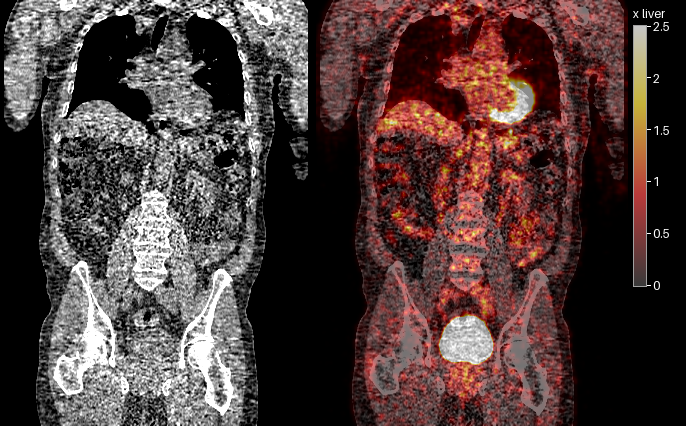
18F-FDG PET/CT, coronal slice; CT on the left, PET fused with CT on the right.
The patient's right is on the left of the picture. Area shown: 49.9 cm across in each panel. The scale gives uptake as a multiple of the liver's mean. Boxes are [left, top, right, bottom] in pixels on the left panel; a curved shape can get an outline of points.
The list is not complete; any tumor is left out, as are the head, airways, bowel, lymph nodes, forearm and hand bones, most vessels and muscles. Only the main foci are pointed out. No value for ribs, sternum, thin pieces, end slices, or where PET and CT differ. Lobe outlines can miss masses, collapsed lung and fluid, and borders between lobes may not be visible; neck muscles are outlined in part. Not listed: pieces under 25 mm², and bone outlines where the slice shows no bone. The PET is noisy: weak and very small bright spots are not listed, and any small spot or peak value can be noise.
The plane lies in the middle of the trunk.
Right adrenal gland: [133, 148, 140, 163]. Left kidney at [184, 173, 214, 216]. Liver [63, 101, 145, 147]: here 0.9 times the whole liver's mean. The left lower lobe is at [225, 107, 244, 118] and [180, 132, 188, 135] and [214, 110, 221, 112]. Right lower lobe, [66, 88, 148, 121], mean uptake 0.4 times the liver's. The right middle lobe is at [74, 73, 132, 96], mean uptake 0.3 times the liver's. The left upper lobe is at [186, 19, 242, 109], mean uptake 0.4 times the liver's. The right upper lobe is at [76, 16, 143, 75], mean uptake 0.3 times the liver's. Pancreas [196, 154, 210, 170]: mean uptake 0.7 times the liver's. Spleen at [235, 123, 242, 129]. The stomach is at [180, 138, 200, 156], mean uptake 1.2 times the liver's. Myocardium, [182, 88, 210, 125], above 2.5 times the liver's mean, the top of the scale. Left atrium [150, 78, 189, 116]: mean uptake 1.1 times the liver's. The left ventricle is at [183, 95, 199, 116], mean uptake 1.4 times the liver's. The aorta is at [154, 133, 174, 185] and [159, 40, 184, 55], mean uptake 1.0 times the liver's. Left iliac artery at [169, 287, 174, 299]. Left iliac vein, [155, 285, 176, 314], mean uptake 1.0 times the liver's. The right iliac vein is at [122, 283, 133, 309]. The inferior vena cava is at [149, 114, 157, 121] and [146, 136, 148, 140]. Pulmonary artery, [141, 57, 189, 77], mean uptake 1.1 times the liver's. Right gluteus maximus: [63, 407, 73, 425]. Left gluteus medius [220, 285, 241, 359]: mean uptake 0.3 times the liver's. Right gluteus medius, [51, 274, 82, 356], mean uptake 0.3 times the liver's. The left gluteus minimus is at [212, 304, 228, 361], mean uptake 0.3 times the liver's. Right gluteus minimus outline 82,293 85,294 88,303 85,327 70,352 67,355 63,355 63,351 75,336 77,319 79,318 79,300: mean uptake 0.4 times the liver's. Left iliopsoas, [169, 211, 211, 320], mean uptake 0.2 times the liver's. Right iliopsoas [90, 209, 135, 315]: mean uptake 0.2 times the liver's. Left ilium and acetabulum, outline 216,269 223,269 231,277 231,282 225,285 215,300 209,328 213,342 212,344 197,343 189,352 186,349 182,356 184,357 184,366 180,368 178,365 183,334 186,326 199,314 209,299, mean uptake 0.3 times the liver's. Left inferior pubic (ischiopubic) ramus at [161, 379, 170, 396]. The right ilium and acetabulum are at outline 80,261 85,262 87,266 88,280 93,295 111,324 112,334 114,335 114,366 103,362 108,358 108,353 100,342 93,339 84,339 83,334 89,315 89,300 79,274 72,270 73,266, mean uptake 0.3 times the liver's. Right inferior pubic (ischiopubic) ramus and ischium at [120, 378, 128, 393]. The left femur is at [188, 343, 232, 415], mean uptake 0.1 times the liver's. The right femur is at [54, 337, 106, 394], mean uptake 0.1 times the liver's. Right humerus at [50, 0, 59, 2]. The left scapula is at [243, 0, 271, 25], mean uptake 0.4 times the liver's. The right scapula is at [58, 0, 77, 11], mean uptake 0.3 times the liver's. Vertebrae (parts of 7 levels), [155, 0, 170, 2] and [161, 3, 164, 5] and [144, 189, 162, 195] and [136, 202, 170, 220] and [134, 227, 170, 246] and [133, 252, 168, 273] and [135, 278, 162, 290], mean uptake 0.8 times the liver's. Right ribs at [116, 9, 126, 15] and [94, 13, 106, 21] and [82, 25, 89, 34] and [75, 42, 81, 50] and [71, 61, 76, 71] and [68, 82, 73, 91] and [62, 102, 67, 115] and [54, 132, 60, 141] and [52, 158, 56, 167] and [55, 189, 59, 195]. Left ribs at [197, 10, 208, 17] and [218, 19, 228, 25] and [232, 32, 239, 41] and [238, 51, 243, 60] and [242, 72, 248, 80] and [244, 92, 249, 103] and [244, 111, 249, 123] and [249, 138, 254, 151] and [251, 167, 254, 175] and [247, 198, 250, 205].
There is increased uptake at [122, 316, 176, 364] (peak above 2.5 times the liver's mean, the top of the scale).